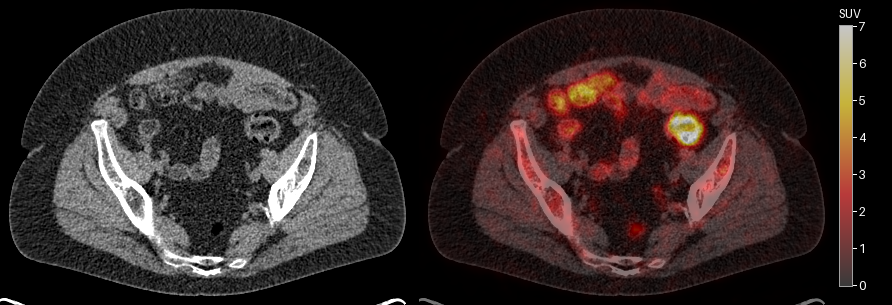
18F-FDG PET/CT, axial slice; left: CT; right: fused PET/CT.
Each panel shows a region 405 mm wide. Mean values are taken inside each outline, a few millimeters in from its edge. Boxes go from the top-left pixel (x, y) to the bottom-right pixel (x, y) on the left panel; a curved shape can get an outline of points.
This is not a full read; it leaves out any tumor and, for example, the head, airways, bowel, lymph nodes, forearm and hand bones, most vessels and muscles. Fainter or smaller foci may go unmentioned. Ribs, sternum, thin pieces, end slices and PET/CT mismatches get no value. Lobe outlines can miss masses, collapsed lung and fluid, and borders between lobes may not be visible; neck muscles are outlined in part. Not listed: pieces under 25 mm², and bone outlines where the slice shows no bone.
The slice passes through the pelvis.
Left iliac artery at (261, 149) to (269, 155). Right iliac artery at (144, 144) to (152, 152). The left iliac vein is at (250, 167) to (260, 182). Right iliac vein at (153, 160) to (163, 174). Left gluteus maximus outline (352, 212) (364, 216) (363, 226) (352, 236) (301, 252) (269, 268) (253, 269) (251, 266) (271, 247) (293, 233) (317, 229): SUVmean about 0.4. Right gluteus maximus outline (59, 210) (121, 233) (154, 253) (166, 264) (166, 271) (144, 268) (76, 239) (59, 223): SUVmean about 0.4. Left gluteus medius (287, 144) to (361, 229): SUVmean about 0.6. Right gluteus medius outline (73, 144) (80, 147) (83, 179) (102, 201) (123, 216) (126, 226) (111, 225) (93, 215) (59, 205) (56, 178) (65, 150): SUVmean about 0.7. Left gluteus minimus, outline (324, 138) (335, 143) (331, 171) (320, 191) (299, 205) (299, 198) (318, 168) (319, 143), SUVmean about 0.6. Right gluteus minimus outline (87, 135) (92, 136) (98, 171) (117, 198) (115, 205) (104, 199) (87, 177) (82, 163) (82, 141): SUVmean about 0.6. Left iliopsoas, (261, 127) to (311, 179), SUVmean about 0.7. The right iliopsoas is at (110, 135) to (152, 182), SUVmean about 0.5. Left ilium (265, 132) to (317, 223): SUVmean about 1.5. The right ilium is at outline (99, 120) (106, 121) (107, 139) (118, 165) (149, 198) (154, 232) (160, 238) (158, 242) (131, 222) (118, 196) (102, 175) (98, 141) (91, 129) (91, 123), SUVmean about 1.7. Sacrum (164, 249) to (223, 276) and (228, 258) to (246, 268): SUVmean about 0.5.
There is increased uptake outside the named organs at (250, 112) to (283, 144), (151, 85) to (176, 100) and (137, 98) to (144, 107) (highest among them: peak over SUV 7, where the scale ends).